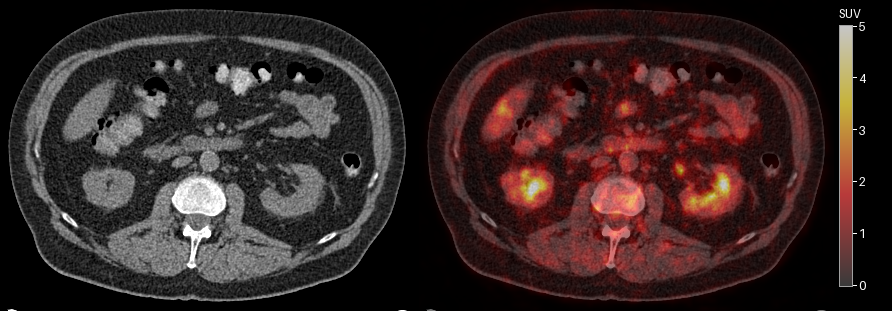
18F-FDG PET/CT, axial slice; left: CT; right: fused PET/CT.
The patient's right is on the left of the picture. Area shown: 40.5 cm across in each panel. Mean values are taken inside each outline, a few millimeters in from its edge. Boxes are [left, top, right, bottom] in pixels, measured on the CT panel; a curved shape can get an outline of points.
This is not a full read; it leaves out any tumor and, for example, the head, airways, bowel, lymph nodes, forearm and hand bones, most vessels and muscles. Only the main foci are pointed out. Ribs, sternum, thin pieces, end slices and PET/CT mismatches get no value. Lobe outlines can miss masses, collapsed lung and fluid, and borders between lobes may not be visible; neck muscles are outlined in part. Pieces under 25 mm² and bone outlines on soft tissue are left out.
Abdominal level.
The left kidney is at [260, 164, 323, 216], SUVmean 2.4. Right kidney, [83, 168, 134, 207], SUVmean 2.5. The liver is at [63, 82, 114, 139], SUVmean 1.7. The pancreas is at [183, 136, 195, 143]. Aorta, [200, 151, 219, 170], SUVmean 1.4. Inferior vena cava at [172, 156, 191, 167]. The left deep back muscles are at [200, 237, 285, 280], SUVmean 0.8. Right deep back muscles [110, 233, 186, 273]: SUVmean 0.8. Left psoas, [227, 185, 242, 224], SUVmean 0.8. Right psoas [153, 185, 169, 219]: SUVmean 0.9. The vertebra is at [172, 180, 225, 215] and outline 186,227 193,231 200,231 203,228 209,230 209,236 203,236 195,248 194,266 192,267 187,266 192,250 192,239 189,235 184,235. The right rib is at [61, 213, 75, 226]. Left ribs: [369, 174, 377, 186] and [320, 233, 336, 243].
On PET there is increased uptake at [300, 178, 308, 190], in or next to the left kidney (peak above SUV 5, the top of the scale). On PET there is increased uptake at [108, 181, 119, 196], in or next to the right kidney (peak above SUV 5, the top of the scale).